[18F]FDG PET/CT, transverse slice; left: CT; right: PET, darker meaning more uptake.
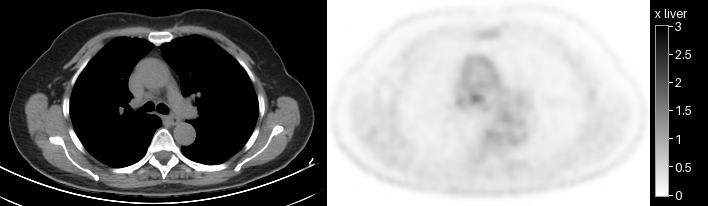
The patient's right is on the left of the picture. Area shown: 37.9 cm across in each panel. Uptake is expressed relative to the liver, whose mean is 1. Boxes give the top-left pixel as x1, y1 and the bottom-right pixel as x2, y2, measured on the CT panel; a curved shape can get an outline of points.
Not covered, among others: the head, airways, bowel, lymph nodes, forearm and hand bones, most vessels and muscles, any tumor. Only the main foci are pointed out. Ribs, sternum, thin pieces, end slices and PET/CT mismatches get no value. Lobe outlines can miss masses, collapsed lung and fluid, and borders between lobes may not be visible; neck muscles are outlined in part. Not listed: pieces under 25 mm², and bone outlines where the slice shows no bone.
The slice passes through the chest.
Outlined structures:
- Left lower lobe: x1=182 y1=119 x2=250 y2=164; mean uptake 0.2 times the liver's
- Right lower lobe: outline 151,115 158,117 161,123 154,130 140,159 127,165 110,165 132,147 135,134
- Left upper lobe: x1=162 y1=35 x2=258 y2=131; mean uptake 0.2 times the liver's
- Right upper lobe: x1=69 y1=38 x2=152 y2=164; mean uptake 0.2 times the liver's
- Aorta: x1=137 y1=59 x2=168 y2=87 and x1=173 y1=121 x2=195 y2=145; mean uptake 0.7 times the liver's
- Pulmonary artery: x1=169 y1=90 x2=194 y2=116
- Left deep back muscles: x1=168 y1=167 x2=194 y2=180; mean uptake 0.4 times the liver's
- Right deep back muscles: x1=136 y1=167 x2=160 y2=181; mean uptake 0.4 times the liver's
- Left scapula: x1=236 y1=126 x2=282 y2=170
- Right scapula: outline 56,136 62,139 70,158 79,166 96,175 98,177 97,179 73,163 61,145 50,140 51,137
- Sternum: x1=149 y1=32 x2=172 y2=44
- Vertebrae (parts of two levels): x1=150 y1=130 x2=176 y2=152 and x1=150 y1=157 x2=158 y2=164 and x1=168 y1=157 x2=177 y2=164 and x1=151 y1=162 x2=176 y2=177; mean uptake 0.8 times the liver's
- Right ribs: x1=72 y1=62 x2=85 y2=84 and x1=63 y1=99 x2=68 y2=116 and x1=70 y1=131 x2=82 y2=151 and outline 149,149 151,152 149,159 138,168 130,172 120,173 114,171 137,163 146,155
- Left ribs: x1=240 y1=60 x2=254 y2=80 and x1=259 y1=97 x2=263 y2=115 and x1=245 y1=131 x2=257 y2=150 and outline 177,149 185,158 192,162 207,166 225,166 217,170 195,169 179,159 176,154